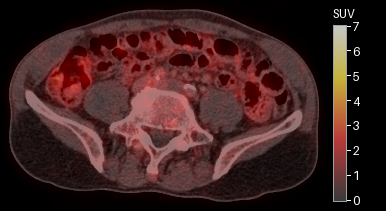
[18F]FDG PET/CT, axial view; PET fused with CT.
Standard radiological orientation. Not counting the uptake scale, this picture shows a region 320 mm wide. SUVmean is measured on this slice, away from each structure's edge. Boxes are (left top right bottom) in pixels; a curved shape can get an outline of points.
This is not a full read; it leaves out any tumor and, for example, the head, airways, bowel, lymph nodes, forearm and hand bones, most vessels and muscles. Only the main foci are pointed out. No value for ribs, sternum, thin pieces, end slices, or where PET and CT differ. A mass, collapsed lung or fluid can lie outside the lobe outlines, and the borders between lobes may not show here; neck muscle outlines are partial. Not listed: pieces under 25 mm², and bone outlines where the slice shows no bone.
Level of the iliac crests.
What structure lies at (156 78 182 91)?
Left common iliac vein.
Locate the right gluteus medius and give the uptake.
Outline 40,115 73,132 84,151 77,153 60,141 40,122; SUVmean 0.6.
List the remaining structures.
Right common iliac artery: (153 68 166 80)
Left ilium: outline 297,109 301,111 301,122 293,130 245,148 226,173 214,179 214,166 223,146 264,134 283,123; SUVmean 1.0
Right iliacus: (51 106 85 122)
Right ilium: outline 26,89 32,91 46,108 92,129 98,135 104,157 101,171 94,167 82,140 70,128 28,104; SUVmean 0.9
Left gluteus medius: (239 137 281 161)
Left iliac artery: (183 85 196 97)
Right psoas: (83 81 127 119); SUVmean 0.5
Left deep back muscles: (162 158 209 188); SUVmean 0.7
Left iliacus: (237 128 264 137)
Vertebra: (111 88 212 173); SUVmean 1.3
Right common iliac vein: (133 77 152 91)
Left psoas: (200 89 239 128); SUVmean 0.5
Right deep back muscles: (108 146 147 184); SUVmean 0.7